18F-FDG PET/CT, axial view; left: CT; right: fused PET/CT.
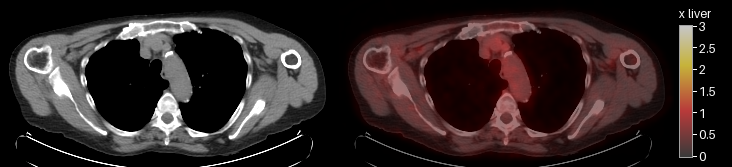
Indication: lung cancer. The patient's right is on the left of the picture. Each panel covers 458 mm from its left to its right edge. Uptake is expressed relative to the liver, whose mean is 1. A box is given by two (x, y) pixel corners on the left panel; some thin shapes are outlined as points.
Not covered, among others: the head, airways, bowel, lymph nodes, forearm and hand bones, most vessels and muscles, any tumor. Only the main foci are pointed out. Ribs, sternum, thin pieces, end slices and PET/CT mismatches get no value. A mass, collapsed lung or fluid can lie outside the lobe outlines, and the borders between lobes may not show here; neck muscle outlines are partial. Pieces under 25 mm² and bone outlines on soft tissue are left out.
Thoracic level.
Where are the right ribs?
At (117, 34)-(125, 39) and (95, 43)-(105, 50) and (82, 59)-(87, 67) and (81, 76)-(86, 86) and (87, 94)-(94, 108) and (152, 110)-(158, 118) and (111, 127)-(137, 135).
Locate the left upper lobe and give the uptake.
At (174, 29)-(247, 111); mean uptake 0.1 times the liver's.
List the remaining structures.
Left ribs: (234, 36)-(242, 43) and (244, 54)-(250, 64) and (246, 75)-(250, 87) and outline (241, 102) (243, 102) (242, 107) (234, 121) (221, 132) (213, 133) (218, 132) (228, 122) and (175, 110)-(181, 119) and (188, 129)-(208, 136)
Vertebrae (parts of two levels): (158, 94)-(176, 107) and (150, 107)-(180, 133) and (165, 137)-(168, 143)
Right deep back muscles: (144, 128)-(163, 141); mean uptake 0.4 times the liver's
Right upper lobe: (86, 39)-(168, 130); mean uptake 0.2 times the liver's
Right humerus: (24, 45)-(53, 74); mean uptake 0.4 times the liver's
Left deep back muscles: (171, 129)-(189, 142); mean uptake 0.4 times the liver's
Aorta: (165, 56)-(191, 101); mean uptake 0.6 times the liver's
Left scapula: outline (259, 99) (263, 100) (264, 103) (262, 109) (258, 113) (251, 115) (243, 123) (238, 133) (231, 138) (230, 135) (238, 129)
Left lower lobe: (180, 105)-(232, 131); mean uptake 0.2 times the liver's
Left humerus: (281, 49)-(300, 67); mean uptake 0.4 times the liver's
Sternum: (141, 20)-(181, 34)
Right scapula: outline (56, 67) (80, 113) (95, 126) (104, 130) (104, 134) (95, 129) (80, 114) (67, 96) (60, 96) (56, 92) (49, 80) (49, 74)